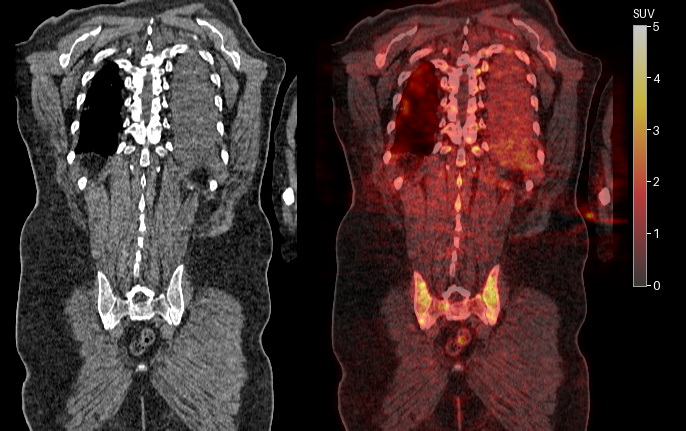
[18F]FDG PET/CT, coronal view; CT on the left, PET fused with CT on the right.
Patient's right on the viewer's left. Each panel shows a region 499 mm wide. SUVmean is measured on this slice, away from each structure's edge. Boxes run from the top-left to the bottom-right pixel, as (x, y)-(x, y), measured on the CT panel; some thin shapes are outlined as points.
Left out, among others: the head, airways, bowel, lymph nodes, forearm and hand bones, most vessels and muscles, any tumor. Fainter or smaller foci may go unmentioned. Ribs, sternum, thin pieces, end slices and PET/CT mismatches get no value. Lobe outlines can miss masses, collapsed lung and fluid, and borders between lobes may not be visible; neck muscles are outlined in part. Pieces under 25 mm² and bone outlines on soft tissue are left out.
The plane lies in the back part of the trunk.
| Structure | Location | Uptake |
|---|---|---|
| left lower lobe | (190, 69)-(203, 74) | - |
| right lower lobe | (75, 64)-(123, 155) | SUVmean about 1.1 |
| left deep back muscles | (143, 159)-(193, 289) and (152, 21)-(172, 51) | SUVmean about 0.9 |
| right deep back muscles | (89, 157)-(139, 291) and (124, 24)-(146, 61) | SUVmean about 1.0 |
| left gluteus maximus | (152, 289)-(242, 430) | SUVmean about 0.6 |
| right gluteus maximus | (65, 287)-(128, 430) | SUVmean about 0.6 |
| left gluteus medius | (183, 272)-(196, 299) | SUVmean about 0.7 |
| right gluteus medius | (93, 285)-(95, 289) | - |
| left ilium | (167, 264)-(182, 323) | SUVmean about 3.0 |
| right ilium | (97, 272)-(114, 327) | SUVmean about 2.8 |
| sacrum and coccyx | (110, 285)-(170, 327) and (139, 364)-(143, 368) | SUVmean about 1.9 |
| left humerus | (283, 187)-(293, 203) | SUVmean about 1.1 |
| left scapula | outline (198, 19) (200, 21) (212, 22) (213, 27) (222, 37) (223, 48) (226, 51) (237, 52) (238, 66) (235, 66) (232, 58) (222, 50) (221, 37) (214, 33) (207, 25) (200, 25) (197, 21) | - |
| right scapula | outline (99, 26) (96, 35) (88, 35) (80, 40) (78, 44) (76, 42) (70, 51) (67, 65) (60, 65) (60, 54) (63, 52) (67, 54) (76, 39) (91, 30) (95, 30) | SUVmean about 1.9 |
| vertebrae (parts of 14 levels) | (148, 26)-(151, 35) and (147, 41)-(151, 51) and (127, 49)-(130, 53) and (141, 49)-(171, 66) and (127, 66)-(144, 83) and (151, 67)-(163, 80) and (130, 81)-(142, 98) and (153, 81)-(160, 95) and (129, 97)-(140, 121) and (152, 97)-(159, 119) and (147, 118)-(161, 143) and (124, 120)-(144, 143) and (124, 146)-(134, 155) and (155, 146)-(166, 156) and (140, 148)-(149, 166) and (130, 165)-(132, 170) and (155, 167)-(158, 171) and (141, 174)-(144, 185) and (139, 193)-(143, 211) and (139, 214)-(144, 229) and (138, 236)-(142, 246) and (136, 251)-(140, 261) and (134, 262)-(138, 276) | SUVmean about 1.9 |
| right ribs | (94, 49)-(111, 63) and (116, 60)-(129, 66) and (83, 71)-(93, 85) and (125, 77)-(129, 87) and (77, 94)-(83, 108) and (125, 96)-(129, 106) and (124, 118)-(128, 126) and (71, 122)-(78, 132) and (118, 142)-(123, 153) and (68, 152)-(73, 162) and (79, 176)-(85, 188) | - |
| left ribs | (173, 45)-(185, 51) and (200, 51)-(212, 65) and (166, 62)-(171, 72) and (211, 73)-(219, 85) and (163, 77)-(167, 89) and (214, 96)-(220, 111) and (162, 97)-(166, 108) and (163, 118)-(168, 126) and (217, 122)-(222, 134) and (166, 142)-(171, 151) and (222, 150)-(226, 162) and (210, 180)-(215, 190) | - |